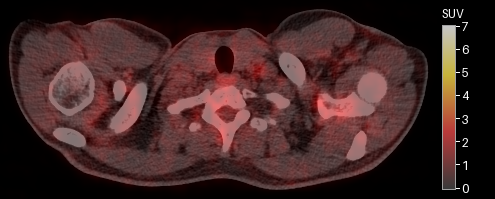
[18F]FDG PET/CT, transverse slice; fused image.
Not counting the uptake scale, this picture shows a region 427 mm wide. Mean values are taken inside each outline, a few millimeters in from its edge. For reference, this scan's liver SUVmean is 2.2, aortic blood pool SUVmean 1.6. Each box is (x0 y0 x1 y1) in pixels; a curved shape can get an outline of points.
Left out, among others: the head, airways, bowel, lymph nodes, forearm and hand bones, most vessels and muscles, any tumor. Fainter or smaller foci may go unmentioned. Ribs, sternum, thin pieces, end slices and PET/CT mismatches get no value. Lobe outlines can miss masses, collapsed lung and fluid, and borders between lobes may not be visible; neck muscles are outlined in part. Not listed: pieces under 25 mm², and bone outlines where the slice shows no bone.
Level of the thoracic inlet.
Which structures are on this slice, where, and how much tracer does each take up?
Anatomy and uptake:
- Left thyroid lobe: (227 44 250 69); SUVmean 1.0, below the liver
- Right thyroid lobe: (200 46 216 72); SUVmean 1.4, below the liver
- Left deep back muscles: (234 126 263 155); SUVmean 0.9
- Right deep back muscles: (189 126 220 152); SUVmean 0.9
- Left clavicle: (279 52 305 90); SUVmean 0.6
- Right clavicle: (108 82 146 133); SUVmean 1.1
- Left humerus: (355 71 387 104); SUVmean 0.9
- Right humerus: (49 62 93 115); SUVmean 0.7
- Left scapula: (318 91 376 118) and (347 131 366 159); SUVmean 1.5
- Right scapula: (54 127 84 146) and (114 82 125 100); SUVmean 0.4
- Vertebrae (parts of two levels): (201 86 249 152) and (250 119 265 130) and (190 123 199 130); SUVmean 1.6
- Right rib: outline 205,91 207,96 203,101 186,107 177,113 172,113 167,108 177,101 197,97
- Left ribs: (267 94 288 107) and (264 118 275 123)